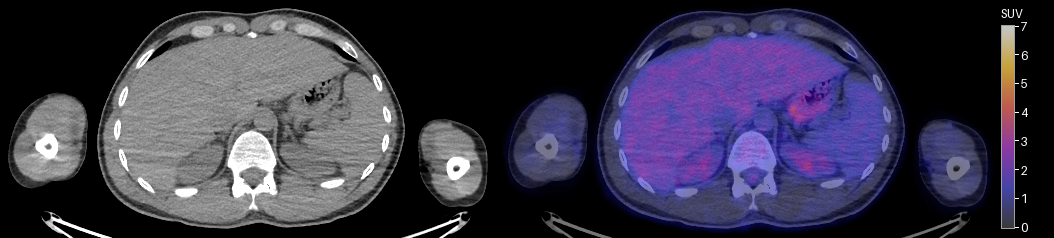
[18F]FDG PET/CT, axial slice; left: CT; right: fused PET/CT.
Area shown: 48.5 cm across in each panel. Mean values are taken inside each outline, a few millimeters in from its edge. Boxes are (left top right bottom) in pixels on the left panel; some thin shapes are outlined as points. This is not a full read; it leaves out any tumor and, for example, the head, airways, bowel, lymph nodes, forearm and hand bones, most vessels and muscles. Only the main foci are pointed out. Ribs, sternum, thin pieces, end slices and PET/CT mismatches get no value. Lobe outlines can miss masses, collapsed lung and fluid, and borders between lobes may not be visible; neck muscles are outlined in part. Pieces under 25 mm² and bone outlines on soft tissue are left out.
Abdominal level.
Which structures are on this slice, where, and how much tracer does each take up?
Anatomy and uptake:
- Left adrenal: (284 123 291 134)
- Right adrenal: (212 132 227 140)
- Left kidney: (288 146 317 163)
- Right kidney: (181 144 222 179); mean SUV 2.2
- Liver: (123 35 342 188); mean SUV 2.0
- Upper lobe of the left lung: (338 49 347 56)
- Spleen: (303 72 382 174); mean SUV 1.5
- Stomach with its contents: (289 77 339 120); mean SUV 2.2
- Aorta: (254 109 276 130); mean SUV 1.5
- IVC: (214 115 236 130); mean SUV 1.2
- Left paraspinal muscles: (261 182 337 216); mean SUV 0.5
- Right paraspinal muscles: (179 186 247 217); mean SUV 0.5
- Left humerus: (446 157 468 179); mean SUV 0.3
- Right humerus: (36 134 57 157); mean SUV 0.4
- Vertebrae (parts of two levels): (228 131 276 196) and (238 184 268 198); mean SUV 1.8
- Right ribs: (136 51 151 68) and (118 88 126 106) and (114 122 119 138) and (119 151 127 169) and (139 179 153 191) and (176 189 196 196)
- Left ribs: (346 46 357 58) and (374 76 381 90) and (383 108 390 122) and (382 136 388 151) and (362 165 373 177) and (321 180 342 187)